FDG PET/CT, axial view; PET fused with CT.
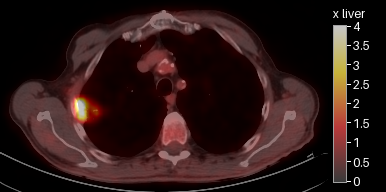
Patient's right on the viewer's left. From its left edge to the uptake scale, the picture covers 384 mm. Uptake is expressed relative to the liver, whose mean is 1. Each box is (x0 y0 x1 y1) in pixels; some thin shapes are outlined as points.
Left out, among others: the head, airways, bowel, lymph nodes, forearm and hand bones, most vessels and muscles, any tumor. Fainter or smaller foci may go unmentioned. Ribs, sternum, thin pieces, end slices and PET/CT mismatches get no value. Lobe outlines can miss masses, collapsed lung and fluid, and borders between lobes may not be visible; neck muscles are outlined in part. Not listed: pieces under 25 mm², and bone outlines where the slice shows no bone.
Chest.
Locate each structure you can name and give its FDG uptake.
Anatomy and uptake:
Left lower lobe: (191 130 246 152); mean uptake 0.2 times the liver's
Left upper lobe: (161 30 263 138); mean uptake 0.2 times the liver's
Right upper lobe: (82 39 165 156); mean uptake 0.2 times the liver's
Left deep back muscles: (179 157 203 172); mean uptake 0.5 times the liver's
Right deep back muscles: (144 159 170 171)
Left scapula: outline 287,111 293,111 295,116 284,122 280,134 269,145 254,153 245,166 241,165 241,162 255,150 267,144 281,130 284,114
Right scapula: outline 45,111 49,113 57,135 69,145 81,150 96,163 95,166 81,165 84,161 82,154 65,144 54,133 52,125 47,119 39,120 37,118 40,112
Sternum: (138 12 189 36)
Vertebrae (parts of two levels): (167 113 182 120) and (162 118 186 144) and (159 151 189 163); mean uptake 1.1 times the liver's
Right ribs: (85 52 101 78) and (72 99 77 116) and (75 124 85 140) and (93 150 113 162)
Left ribs: (217 30 241 52) and (258 72 266 87) and (262 103 268 119) and (243 135 258 152)
There is a focus of increased uptake in the chest, right of the midline, next to the right upper lobe (peak over 4 x liver, where the scale ends), at (74 96 99 122).